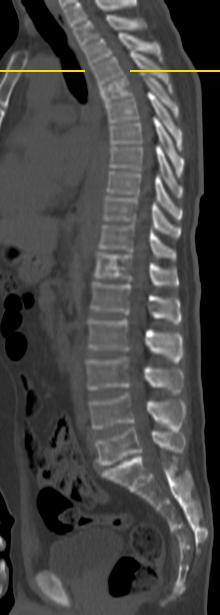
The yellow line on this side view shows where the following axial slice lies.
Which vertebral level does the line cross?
The slice is at T4.
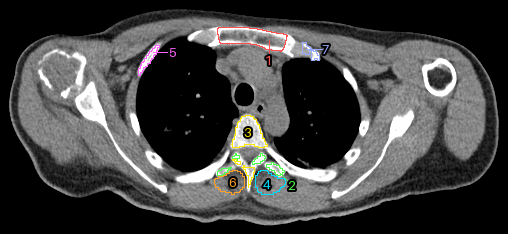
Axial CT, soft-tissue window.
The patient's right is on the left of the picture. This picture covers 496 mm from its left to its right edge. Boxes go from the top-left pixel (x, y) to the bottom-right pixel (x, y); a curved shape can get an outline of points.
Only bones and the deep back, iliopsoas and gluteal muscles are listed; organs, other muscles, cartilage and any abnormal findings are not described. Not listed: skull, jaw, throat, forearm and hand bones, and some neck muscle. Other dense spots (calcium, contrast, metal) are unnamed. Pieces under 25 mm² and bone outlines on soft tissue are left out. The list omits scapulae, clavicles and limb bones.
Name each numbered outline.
1: sternum
2: T5
3: T4
4: left paraspinal muscles
5: right rib 2
6: right paraspinal muscles
7: left rib 1
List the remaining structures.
Left rib 2: (345, 70) to (356, 90)
Left rib 3: (360, 122) to (367, 135)
Left rib 4: (345, 150) to (359, 164)
Left rib 5: outline (267, 146) (298, 168) (334, 171) (334, 175) (328, 180) (314, 180) (292, 174) (266, 151)
Right rib 1: (188, 31) to (197, 40)
Right rib 3: (131, 115) to (139, 134)
Right rib 4: (146, 151) to (162, 167)
Right rib 5: outline (227, 150) (228, 155) (210, 177) (195, 181) (178, 180) (181, 176) (190, 175) (211, 166)